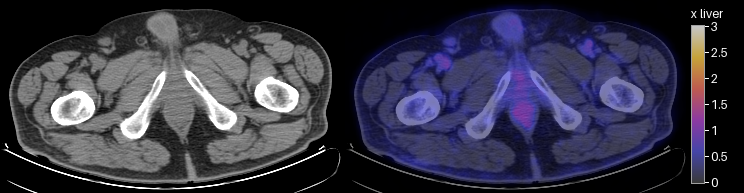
PET/CT with FDG, transverse slice; left: CT; right: fused PET/CT.
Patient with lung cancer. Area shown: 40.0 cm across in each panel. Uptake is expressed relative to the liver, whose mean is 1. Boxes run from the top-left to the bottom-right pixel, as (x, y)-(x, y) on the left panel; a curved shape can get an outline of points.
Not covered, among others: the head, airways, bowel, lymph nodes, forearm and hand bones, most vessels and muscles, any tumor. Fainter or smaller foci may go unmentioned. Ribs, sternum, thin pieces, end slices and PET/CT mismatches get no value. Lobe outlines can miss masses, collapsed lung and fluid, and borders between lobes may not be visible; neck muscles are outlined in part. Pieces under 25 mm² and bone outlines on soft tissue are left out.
Pelvis.
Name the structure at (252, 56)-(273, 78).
Left iliopsoas muscle, about 0.3 x liver.
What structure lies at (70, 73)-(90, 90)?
Right iliopsoas muscle, about 0.3 x liver.
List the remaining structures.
Left ischiopubic ramus and ischium: outline (184, 69) (192, 73) (219, 104) (235, 114) (235, 122) (229, 128) (220, 129) (213, 123) (209, 112) (184, 75); about 0.4 x liver
Left gluteus maximus: (209, 121)-(306, 162); about 0.2 x liver
Right femur: (50, 90)-(94, 125); about 0.5 x liver
Right gluteus maximus: (49, 133)-(167, 170); about 0.2 x liver
Left femur: (255, 77)-(298, 112); about 0.4 x liver
Right ischiopubic ramus and ischium: outline (162, 72) (165, 72) (165, 77) (147, 114) (144, 132) (137, 138) (127, 137) (122, 132) (122, 122) (138, 110); about 0.3 x liver